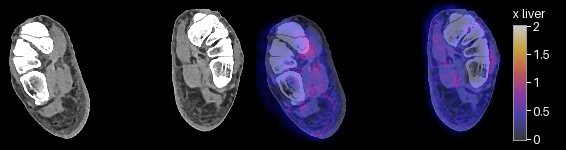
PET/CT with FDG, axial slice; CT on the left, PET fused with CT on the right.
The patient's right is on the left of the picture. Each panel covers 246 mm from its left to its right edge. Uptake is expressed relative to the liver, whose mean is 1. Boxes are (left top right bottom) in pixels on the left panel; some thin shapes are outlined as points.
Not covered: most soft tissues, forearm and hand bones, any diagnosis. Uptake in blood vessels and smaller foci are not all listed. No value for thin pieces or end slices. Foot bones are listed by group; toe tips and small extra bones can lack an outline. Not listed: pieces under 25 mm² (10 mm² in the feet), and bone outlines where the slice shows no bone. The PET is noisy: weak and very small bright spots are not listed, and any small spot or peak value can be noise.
Ankle or foot level.
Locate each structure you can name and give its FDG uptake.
Left metatarsal bones at (197 14 200 18). Right metatarsal bones at (14 22 47 53). The left tarsal bones are at (187 14 234 87), mean uptake 0.2 times the liver's. Right tarsal bones, (14 34 53 102), mean uptake 0.4 times the liver's.